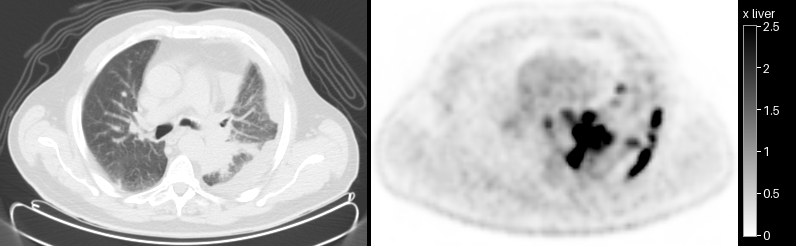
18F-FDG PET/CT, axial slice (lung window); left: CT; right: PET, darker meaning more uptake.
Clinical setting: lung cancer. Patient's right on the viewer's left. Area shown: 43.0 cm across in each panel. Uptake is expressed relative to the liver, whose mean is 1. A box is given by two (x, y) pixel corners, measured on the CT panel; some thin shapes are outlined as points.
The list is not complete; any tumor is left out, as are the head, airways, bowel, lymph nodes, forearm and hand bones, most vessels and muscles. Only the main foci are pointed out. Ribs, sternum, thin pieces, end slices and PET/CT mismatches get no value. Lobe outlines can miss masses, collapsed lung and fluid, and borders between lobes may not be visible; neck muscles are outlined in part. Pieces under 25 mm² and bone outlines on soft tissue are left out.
Chest.
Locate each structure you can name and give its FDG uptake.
| Structure | Location | Uptake |
|---|---|---|
| lower lobe of the right lung | (105, 141)-(167, 191) | about 0.4 x liver |
| upper lobe of the right lung | (82, 40)-(158, 173) | about 0.3 x liver |
| aorta | (147, 64)-(181, 94) and (178, 133)-(204, 162) | about 0.7 x liver |
| pulmonary artery | (148, 69)-(212, 121) | about 0.7 x liver |
| left paraspinal muscles | (184, 200)-(215, 217) | about 0.5 x liver |
| right paraspinal muscles | (146, 201)-(174, 215) | about 0.5 x liver |
| left scapula | outline (315, 154) (320, 155) (322, 158) (316, 162) (306, 163) (298, 171) (292, 183) (281, 191) (267, 197) (261, 205) (257, 204) (267, 194) (276, 192) (289, 183) (303, 161) | - |
| right scapula | outline (42, 137) (50, 138) (55, 142) (59, 156) (65, 166) (75, 177) (82, 179) (95, 188) (98, 192) (97, 195) (64, 168) (55, 148) (39, 141) (39, 138) | - |
| sternum | (173, 26)-(201, 37) | - |
| vertebrae (parts of two levels) | (167, 156)-(194, 184) and (150, 187)-(179, 204) and (182, 189)-(193, 198) and (175, 199)-(185, 213) | about 0.8 x liver |
| right ribs | (97, 39)-(132, 71) and (73, 102)-(85, 157) and (97, 178)-(118, 196) and outline (164, 179) (167, 183) (166, 187) (147, 200) (143, 202) (129, 201) (131, 197) (155, 188) | - |
| left ribs | (243, 37)-(268, 61) and outline (286, 108) (288, 108) (289, 122) (288, 138) (283, 154) (273, 169) (275, 155) (282, 137) and (193, 180)-(223, 203) and (237, 189)-(257, 201) | - |
An area of increased uptake lies in the chest, left of the midline, next to the aorta and the pulmonary artery, covering (190, 110)-(243, 170); peak above the display maximum of 2.5 x liver. Increased uptake in the chest, left of the midline, next to a left rib covers (256, 108)-(291, 178) (peak above the display maximum of 2.5 x liver). There is a focus of increased uptake in the chest, left of the midline (up to 2.1 x liver), at (255, 139)-(268, 147). There is a focus of increased uptake in the chest, near the midline (up to 2.0 x liver), at (173, 118)-(181, 129). A focus of increased uptake lies in the left lung field, at (246, 85)-(253, 92); up to 1.8 x liver.